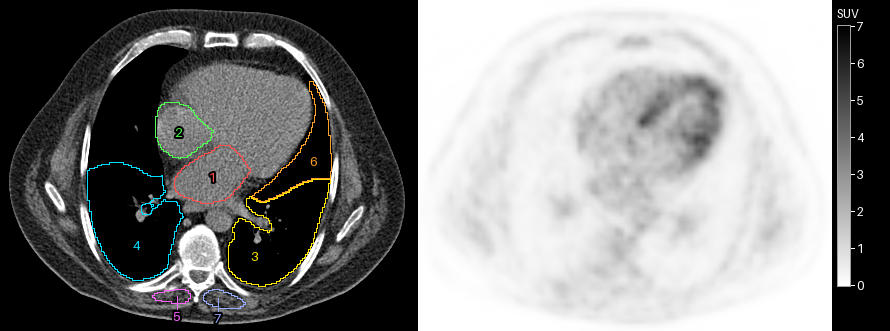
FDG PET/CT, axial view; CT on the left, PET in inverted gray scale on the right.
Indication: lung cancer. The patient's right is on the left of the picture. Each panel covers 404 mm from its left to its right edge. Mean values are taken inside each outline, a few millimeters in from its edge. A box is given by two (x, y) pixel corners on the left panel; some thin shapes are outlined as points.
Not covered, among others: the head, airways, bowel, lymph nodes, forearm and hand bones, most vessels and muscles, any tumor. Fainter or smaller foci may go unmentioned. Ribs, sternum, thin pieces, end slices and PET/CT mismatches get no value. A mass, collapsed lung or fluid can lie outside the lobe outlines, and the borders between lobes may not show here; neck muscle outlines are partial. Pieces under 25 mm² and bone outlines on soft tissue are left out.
Chest.
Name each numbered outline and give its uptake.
1: left atrium, SUVmean about 1.6
2: right atrium, SUVmean about 1.7
3: left lower lobe, SUVmean about 0.5
4: right lower lobe, SUVmean about 0.4
5: right deep back muscles, SUVmean about 0.7
6: left upper lobe, SUVmean about 0.4
7: left deep back muscles, SUVmean about 0.6
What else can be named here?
Right middle lobe: (89, 47)-(185, 175); SUVmean about 0.4
Myocardium: outline (275, 78) (296, 79) (304, 85) (310, 96) (310, 120) (304, 137) (287, 163) (270, 177) (255, 177) (251, 170) (267, 165) (291, 137) (300, 115) (297, 93) (290, 86) (272, 87) (257, 99) (242, 121) (217, 134) (215, 128) (248, 90); SUVmean about 3.0
Left ventricle: (217, 87)-(299, 169); SUVmean about 2.6
Right ventricle: (181, 62)-(276, 129); SUVmean about 1.9
Aorta: (206, 208)-(231, 232); SUVmean about 1.5
Left scapula: (337, 208)-(362, 239)
Right scapula: (46, 184)-(63, 210)
Sternum: (204, 33)-(238, 46)
Vertebrae (parts of two levels): (180, 225)-(217, 284) and (203, 273)-(214, 283) and (189, 284)-(210, 295)
Right ribs: (111, 54)-(133, 75) and (81, 130)-(90, 177) and outline (81, 208) (85, 208) (86, 215) (90, 221) (94, 238) (94, 249) (100, 261) (92, 251) (84, 232) and outline (177, 262) (181, 268) (180, 272) (163, 287) (148, 291) (132, 288) (157, 279)
Left ribs: (298, 55)-(330, 107) and (329, 158)-(337, 201) and outline (320, 235) (322, 235) (322, 240) (313, 260) (304, 274) (289, 286) (297, 277) (301, 264) and (216, 262)-(249, 295)